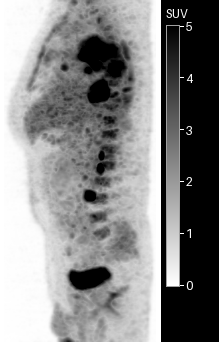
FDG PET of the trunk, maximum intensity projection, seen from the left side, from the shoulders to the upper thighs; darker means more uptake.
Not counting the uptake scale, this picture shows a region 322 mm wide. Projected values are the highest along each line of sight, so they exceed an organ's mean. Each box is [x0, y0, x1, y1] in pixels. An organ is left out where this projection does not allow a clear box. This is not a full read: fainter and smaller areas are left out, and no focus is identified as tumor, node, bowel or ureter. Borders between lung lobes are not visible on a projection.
Organs that stand out:
- Liver: [21, 77, 123, 144]; projected value about SUV 2.9
- Urinary bladder: [65, 266, 111, 297]; peak above SUV 5, the top of the scale
- Kidney region: [85, 121, 119, 192]; peak above SUV 5, the top of the scale
An area of increased uptake lies at the level of the chest, covering [70, 34, 127, 106]; peak above SUV 5, the top of the scale. There is a focus of increased uptake at the level of the abdomen (peak above SUV 5, the top of the scale), at [102, 115, 114, 125]. There is a focus of increased uptake at the level of the abdomen (peak above SUV 5, the top of the scale), at [102, 161, 114, 168]. There is a focus of increased uptake at the level of the chest (peak SUV 4.8 in this picture), at [60, 62, 68, 71]. There is a focus of increased uptake at the level of the abdomen (peak SUV 4.8 in this picture), at [106, 128, 118, 138]. There is a focus of increased uptake at the level of the lower chest or upper abdomen (peak SUV 4.5 in this picture), at [124, 71, 132, 81].
Further increased uptake at [82, 190, 96, 202] (peak above SUV 5, the top of the scale) lies outside the named organs, though on this projection it may overlap them.